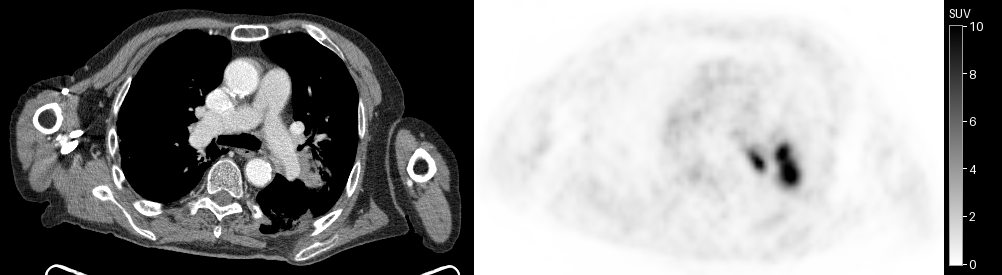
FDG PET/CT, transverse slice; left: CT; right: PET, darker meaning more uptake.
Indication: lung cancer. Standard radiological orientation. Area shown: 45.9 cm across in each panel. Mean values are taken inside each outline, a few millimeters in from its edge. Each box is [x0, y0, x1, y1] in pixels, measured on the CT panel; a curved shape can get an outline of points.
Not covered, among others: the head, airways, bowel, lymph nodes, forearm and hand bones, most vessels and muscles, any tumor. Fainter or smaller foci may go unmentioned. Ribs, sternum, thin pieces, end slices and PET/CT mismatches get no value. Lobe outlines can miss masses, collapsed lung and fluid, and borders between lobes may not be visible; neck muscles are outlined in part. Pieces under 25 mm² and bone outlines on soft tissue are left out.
The slice passes through the chest.
| Structure | Location | Uptake |
|---|---|---|
| left lower lobe | [256, 175, 318, 223] | SUVmean 0.8 |
| right lower lobe | [118, 90, 225, 201] | SUVmean 0.5 |
| right middle lobe | [172, 96, 194, 124] | - |
| left upper lobe | [261, 33, 357, 215] | SUVmean 0.6 |
| right upper lobe | [129, 30, 229, 107] | SUVmean 0.4 |
| aorta | [224, 59, 258, 94] and [246, 158, 271, 186] | SUVmean 1.4 |
| pulmonary artery | outline 272,68 280,68 289,78 288,95 278,114 294,141 297,155 291,164 279,163 273,157 261,123 241,129 210,129 213,119 251,104 262,78 | SUVmean 1.4 away from the focus |
| left deep back muscles | [224, 216, 258, 238] | SUVmean 0.7 |
| right deep back muscles | [179, 211, 212, 234] | SUVmean 0.8 |
| left humerus | [407, 148, 435, 182] | SUVmean 0.4 |
| right humerus | [33, 103, 62, 133] | SUVmean 0.5 |
| left scapula | [297, 243, 322, 259] | - |
| right scapula | outline 101,185 110,190 132,222 139,229 151,232 154,238 138,232 124,211 114,202 98,198 93,190 | - |
| sternum | [231, 25, 267, 41] | - |
| vertebrae (parts of two levels) | [207, 159, 241, 197] and [189, 198, 241, 218] and [213, 225, 220, 235] | SUVmean 1.8 |
| right ribs | [115, 79, 131, 113] and [109, 130, 117, 154] and [113, 167, 123, 186] and [135, 201, 160, 215] | - |
| left ribs | [315, 33, 342, 59] and [358, 103, 364, 137] and [346, 164, 358, 195] and [249, 203, 259, 215] and [311, 210, 338, 234] | - |
Focal uptake in the chest, left of the midline, next to the left upper lobe and the left lower lobe, at [299, 139, 328, 191]: peak above SUV 10, the top of the scale. Focal uptake at the edge of the pulmonary artery, at [273, 148, 293, 174]: peak above SUV 10, the top of the scale.